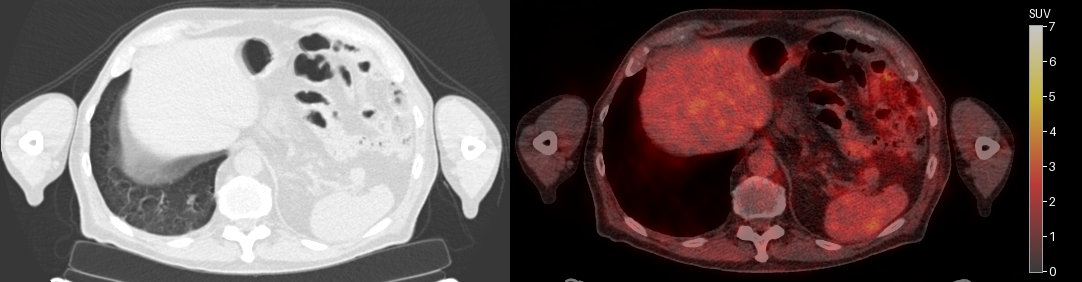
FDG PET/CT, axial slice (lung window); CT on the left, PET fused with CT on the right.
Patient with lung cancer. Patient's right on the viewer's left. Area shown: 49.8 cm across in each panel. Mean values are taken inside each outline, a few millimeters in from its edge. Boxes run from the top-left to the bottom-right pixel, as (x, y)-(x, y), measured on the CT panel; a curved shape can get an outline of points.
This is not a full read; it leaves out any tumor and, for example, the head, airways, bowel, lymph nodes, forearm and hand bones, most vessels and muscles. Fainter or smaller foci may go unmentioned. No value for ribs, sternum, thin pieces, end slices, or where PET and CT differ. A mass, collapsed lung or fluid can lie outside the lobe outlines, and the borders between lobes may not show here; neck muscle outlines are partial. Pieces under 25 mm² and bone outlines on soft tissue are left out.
Level of the lung bases and upper abdomen.
On this slice:
- Liver: (126, 36)-(257, 156); mean SUV 2.1
- Lower lobe of the right lung: outline (126, 71) (130, 72) (120, 99) (120, 126) (112, 127) (110, 133) (117, 135) (108, 137) (108, 141) (114, 143) (110, 146) (109, 158) (109, 162) (114, 164) (104, 167) (109, 176) (103, 179) (103, 183) (112, 185) (123, 194) (189, 193) (190, 185) (196, 185) (198, 179) (179, 173) (199, 173) (201, 167) (193, 165) (212, 165) (213, 156) (227, 156) (214, 174) (216, 206) (207, 223) (197, 229) (179, 235) (158, 235) (138, 229) (115, 215) (98, 189) (89, 156) (91, 119) (104, 88) (114, 77); mean SUV 0.3, well below the liver
- Pancreas: (268, 101)-(300, 138); mean SUV 0.8, well below the liver
- Spleen: (311, 185)-(393, 240); mean SUV 2.1, similar to the liver
- Stomach with its contents: (238, 36)-(282, 78); mean SUV 0.6, well below the liver
- Aorta: (234, 150)-(262, 175); mean SUV 1.9, similar to the liver
- Portal or splenic vein: (304, 167)-(356, 190)
- Left paraspinal muscles: (255, 236)-(310, 260); mean SUV 0.9
- Right paraspinal muscles: (189, 238)-(239, 260); mean SUV 1.2
- Left humerus: (461, 136)-(484, 159); mean SUV 0.6
- Right humerus: (19, 131)-(42, 154); mean SUV 0.6
- Vertebrae (parts of two levels): (223, 225)-(236, 235) and (255, 225)-(270, 232) and outline (234, 231) (244, 236) (254, 231) (262, 231) (268, 235) (253, 242) (253, 258) (246, 261) (241, 258) (244, 250) (240, 242) (224, 237)
- Right ribs: (112, 62)-(117, 75) and (86, 105)-(94, 121) and (83, 153)-(90, 175) and (111, 216)-(131, 235) and (167, 239)-(188, 246)
- Left ribs: (389, 65)-(402, 80) and (414, 107)-(422, 126) and (414, 154)-(422, 176) and (366, 219)-(390, 235) and (303, 241)-(327, 249)